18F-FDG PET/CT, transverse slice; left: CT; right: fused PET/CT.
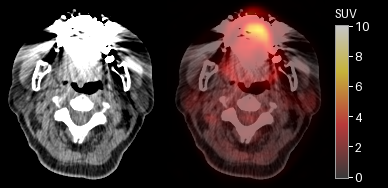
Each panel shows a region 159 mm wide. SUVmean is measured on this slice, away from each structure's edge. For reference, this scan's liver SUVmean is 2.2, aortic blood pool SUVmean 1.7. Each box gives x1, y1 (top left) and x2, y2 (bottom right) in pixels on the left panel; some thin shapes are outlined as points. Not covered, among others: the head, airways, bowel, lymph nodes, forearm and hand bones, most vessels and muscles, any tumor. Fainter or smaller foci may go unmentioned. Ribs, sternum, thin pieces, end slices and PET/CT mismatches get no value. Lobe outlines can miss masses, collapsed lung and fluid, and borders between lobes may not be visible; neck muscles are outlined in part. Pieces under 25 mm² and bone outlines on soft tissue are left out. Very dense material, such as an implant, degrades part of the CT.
Level of the upper cervical spine.
Outlined structures:
- Cervical vertebrae (parts of two levels): x1=70 y1=94 x2=92 y2=110 and x1=53 y1=97 x2=62 y2=105 and x1=103 y1=102 x2=109 y2=111 and outline 64,108 76,126 85,125 93,114 98,112 105,117 105,121 89,128 82,142 75,142 69,126 58,118 and x1=55 y1=109 x2=62 y2=119; SUVmean 1.6
An area of increased uptake lies at the level of the upper neck, over 4 cm in front of the spine, near the midline, covering x1=68 y1=8 x2=111 y2=82; peak SUV 7.3 in this picture. There is a focus of increased uptake at the level of the upper neck, right of the midline, in front of the spine (peak SUV 3.6 in this picture), at x1=56 y1=62 x2=71 y2=84.